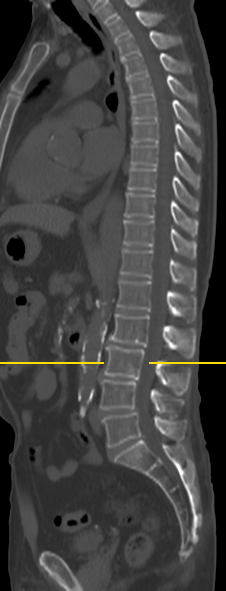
The yellow line on this side view shows where the following axial slice lies.
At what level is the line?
The line runs through the body of L3.
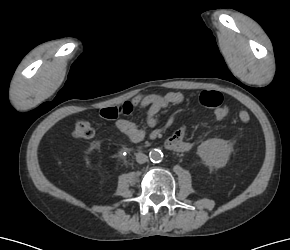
Axial CT, soft-tissue window.
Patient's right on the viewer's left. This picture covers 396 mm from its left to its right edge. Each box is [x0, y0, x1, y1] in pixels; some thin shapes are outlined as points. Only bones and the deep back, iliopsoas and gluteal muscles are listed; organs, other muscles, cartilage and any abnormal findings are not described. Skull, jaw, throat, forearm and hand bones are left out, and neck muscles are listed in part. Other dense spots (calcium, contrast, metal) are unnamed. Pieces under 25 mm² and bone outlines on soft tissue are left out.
Anatomy:
Part of L2: [145, 207, 148, 212]
L3 vertebra: outline 153,169 162,169 170,173 174,181 174,198 193,206 194,209 175,206 173,214 169,214 168,207 164,204 161,204 156,211 152,204 146,204 142,214 137,200 126,200 140,197 142,180 146,173
Left deep back muscles: [161, 210, 205, 231]
Right deep back muscles: [105, 210, 152, 233]
Left psoas: [175, 167, 190, 199]
Right psoas: [118, 173, 133, 197]